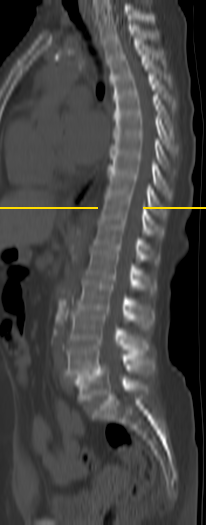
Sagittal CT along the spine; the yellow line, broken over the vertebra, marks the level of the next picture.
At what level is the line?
Level: T11.
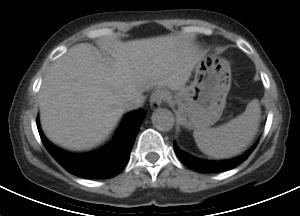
Transverse CT slice, soft-tissue window.
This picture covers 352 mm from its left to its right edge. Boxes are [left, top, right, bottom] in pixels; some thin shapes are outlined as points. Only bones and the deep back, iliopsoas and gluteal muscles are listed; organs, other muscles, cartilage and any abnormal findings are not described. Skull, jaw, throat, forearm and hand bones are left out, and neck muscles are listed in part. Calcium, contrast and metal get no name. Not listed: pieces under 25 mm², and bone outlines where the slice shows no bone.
Structures:
- Part of T10: [148, 165, 161, 180]
- T11 vertebra: [134, 129, 168, 172]
- Left 7th rib: [238, 40, 252, 52]
- Left 8th rib: [261, 73, 269, 88]
- Left 9th rib: [264, 113, 272, 135]
- Left 10th rib: [213, 170, 236, 179]
- Left 11th rib: [167, 148, 181, 167]
- Right 7th rib: [50, 47, 64, 59]
- Right 8th rib: [33, 78, 40, 92]
- Right 9th rib: [32, 121, 40, 143]
- Right 10th rib: [77, 180, 102, 186]
- Right 11th rib: [127, 153, 136, 170]
- Left deep back muscles: [158, 170, 202, 189]
- Right deep back muscles: [110, 172, 149, 194]